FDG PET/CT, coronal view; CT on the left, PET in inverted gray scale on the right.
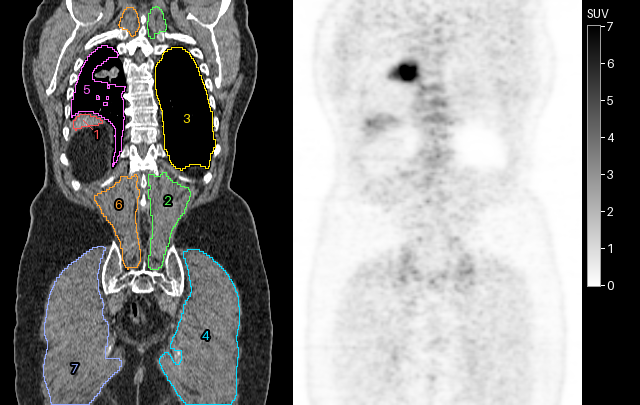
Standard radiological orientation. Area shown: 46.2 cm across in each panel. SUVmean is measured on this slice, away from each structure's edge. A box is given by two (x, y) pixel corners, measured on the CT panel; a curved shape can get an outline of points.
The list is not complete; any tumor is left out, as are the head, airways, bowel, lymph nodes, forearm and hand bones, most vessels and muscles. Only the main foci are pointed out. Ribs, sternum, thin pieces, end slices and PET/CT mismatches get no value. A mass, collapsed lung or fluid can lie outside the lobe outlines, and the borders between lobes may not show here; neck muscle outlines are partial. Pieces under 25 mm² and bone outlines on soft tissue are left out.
The plane lies in the back part of the trunk.
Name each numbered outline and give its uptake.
1: liver, SUVmean 2.5
2: left deep back muscles, SUVmean 0.9
3: left lower lobe, SUVmean 0.5
4: left gluteus maximus, SUVmean 0.8
5: right lower lobe, SUVmean 0.7
6: right deep back muscles, SUVmean 1.0
7: right gluteus maximus, SUVmean 0.8
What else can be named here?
Left ilium: (166, 246)-(184, 295); SUVmean 1.9
Right ilium: (101, 242)-(121, 293); SUVmean 2.0
Sacrum: (110, 262)-(174, 295); SUVmean 1.5
Left scapula: outline (222, 0) (229, 0) (228, 6) (226, 7) (223, 14) (215, 22) (212, 28) (214, 40) (217, 45) (220, 64) (220, 83) (218, 87) (215, 83) (215, 79) (219, 74) (219, 67) (216, 61) (216, 52) (212, 42) (211, 32) (205, 25) (202, 25) (193, 18) (188, 18) (188, 15) (195, 17) (196, 20) (201, 22) (202, 24) (209, 24) (210, 22) (216, 20); SUVmean 1.0
Right scapula: outline (66, 0) (70, 0) (70, 6) (71, 7) (71, 10) (72, 11) (72, 16) (74, 17) (74, 18) (79, 22) (83, 22) (84, 24) (85, 24) (86, 22) (93, 22) (97, 20) (100, 13) (101, 16) (100, 18) (98, 19) (98, 20) (95, 21) (94, 23) (91, 23) (90, 25) (89, 23) (88, 23) (87, 25) (81, 25) (80, 23) (79, 24) (77, 29) (75, 30) (75, 33) (74, 34) (74, 36) (73, 38) (72, 38) (70, 42) (68, 43) (66, 48) (64, 49) (63, 51) (63, 53) (61, 54) (59, 58) (59, 63) (56, 69) (56, 74) (55, 75) (55, 87) (54, 89) (52, 90) (51, 93) (49, 93) (48, 95) (48, 94) (46, 93) (46, 90) (48, 89) (49, 87) (49, 84) (54, 76) (54, 71) (56, 68) (56, 66) (57, 65) (57, 62) (59, 59) (60, 52) (62, 50) (65, 44) (65, 41) (66, 41) (68, 37) (69, 37) (71, 35) (73, 30) (75, 29) (75, 26) (76, 25) (75, 23) (75, 21) (73, 20) (67, 8) (67, 6) (66, 5)
Vertebrae (parts of 12 levels): (141, 15)-(145, 23) and (138, 26)-(145, 36) and (120, 28)-(127, 38) and (156, 32)-(163, 40) and (128, 36)-(149, 46) and (127, 45)-(135, 55) and (142, 47)-(151, 55) and (127, 64)-(149, 81) and (134, 81)-(151, 81) and (125, 82)-(151, 96) and (123, 96)-(156, 111) and (124, 111)-(156, 125) and (131, 127)-(155, 143) and (130, 144)-(155, 170) and (129, 161)-(133, 175) and (153, 167)-(157, 175) and (141, 174)-(145, 186) and (140, 193)-(145, 203); SUVmean 2.2
Right ribs: outline (112, 30) (118, 30) (118, 36) (111, 36) (105, 40) (96, 42) (85, 50) (87, 43) (92, 37) (100, 36) and (117, 43)-(125, 53) and (123, 58)-(127, 70) and (75, 60)-(81, 70) and (70, 75)-(76, 83) and (67, 88)-(72, 100) and (65, 107)-(69, 117) and (63, 127)-(67, 140) and (121, 146)-(128, 156) and (60, 154)-(66, 164) and (101, 176)-(112, 185) and (71, 182)-(78, 188)
Left ribs: (166, 34)-(195, 44) and (154, 45)-(165, 53) and (191, 49)-(202, 59) and (147, 58)-(152, 68) and (200, 64)-(208, 76) and (205, 79)-(210, 89) and (210, 97)-(215, 108) and (214, 118)-(217, 130) and (214, 144)-(219, 156) and (156, 144)-(163, 156) and (204, 172)-(210, 183) and (179, 176)-(189, 181)
There is a focus of increased uptake in the right lung field, in or next to the right lower lobe (peak above SUV 7, the top of the scale), at (97, 62)-(125, 81).